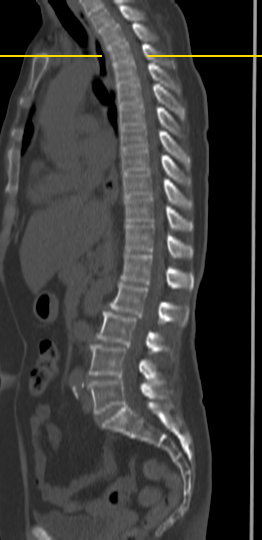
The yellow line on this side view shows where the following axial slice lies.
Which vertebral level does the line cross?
The slice is at T4.
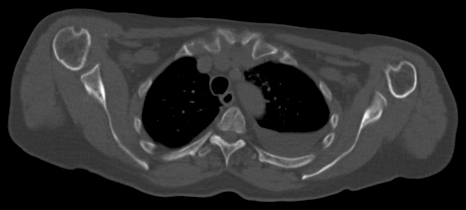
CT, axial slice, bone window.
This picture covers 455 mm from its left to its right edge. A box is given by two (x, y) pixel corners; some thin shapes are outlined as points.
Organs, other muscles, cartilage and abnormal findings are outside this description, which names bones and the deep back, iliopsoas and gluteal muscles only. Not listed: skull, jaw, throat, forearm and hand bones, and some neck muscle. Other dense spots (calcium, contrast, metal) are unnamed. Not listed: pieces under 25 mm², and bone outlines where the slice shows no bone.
Structures:
- T4 vertebra: (218, 107)-(245, 132) and outline (210, 139) (223, 139) (229, 144) (243, 141) (245, 144) (229, 155) (226, 164) (221, 148) (216, 143) (212, 143)
- Part of T5: (198, 147)-(209, 155) and (212, 135)-(220, 138)
- Left 1st rib: (280, 52)-(297, 66)
- Left 2nd rib: (320, 82)-(331, 100)
- Left 3rd rib: (330, 115)-(337, 127)
- Left 4th rib: (323, 133)-(334, 147)
- Left 5th rib: (255, 147)-(312, 167)
- Right 1st rib: (175, 44)-(192, 58)
- Right 2nd rib: (138, 79)-(151, 97)
- Right 3rd rib: (135, 118)-(140, 132)
- Right 4th rib: (141, 141)-(154, 152)
- Right 5th rib: outline (211, 130) (213, 132) (209, 138) (193, 154) (172, 159) (164, 158) (169, 153) (193, 144)
- Sternum: (218, 29)-(235, 43) and (241, 33)-(257, 44)
- Left clavicle: (252, 37)-(279, 58)
- Right clavicle: (199, 33)-(221, 51)
- Left humerus: (384, 60)-(416, 98)
- Right humerus: (52, 26)-(91, 71)
- Left scapula: outline (376, 92) (386, 99) (379, 118) (362, 129) (352, 149) (333, 165) (303, 178) (304, 174) (322, 168) (351, 146) (364, 111)
- Right scapula: outline (94, 64) (99, 65) (112, 127) (121, 143) (146, 162) (146, 168) (119, 145) (104, 109) (88, 94) (81, 75)
- Left deep back muscles: (232, 150)-(259, 171)
- Right deep back muscles: (195, 150)-(222, 171)